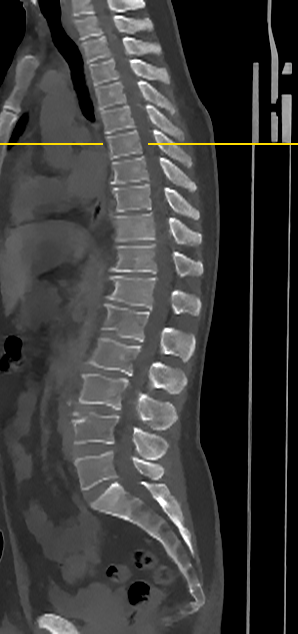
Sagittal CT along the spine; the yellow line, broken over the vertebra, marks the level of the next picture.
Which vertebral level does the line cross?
Level: T7.
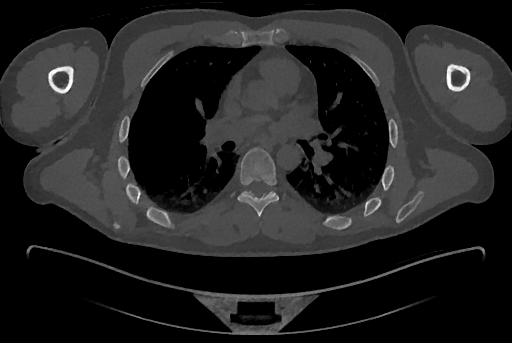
Transverse CT slice, bone window.
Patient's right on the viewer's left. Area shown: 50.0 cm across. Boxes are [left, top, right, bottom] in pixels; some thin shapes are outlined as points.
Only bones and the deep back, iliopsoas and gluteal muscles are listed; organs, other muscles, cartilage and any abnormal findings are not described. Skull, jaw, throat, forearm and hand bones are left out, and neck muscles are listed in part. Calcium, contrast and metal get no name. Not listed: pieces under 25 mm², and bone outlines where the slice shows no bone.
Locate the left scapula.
At [396, 192, 421, 220].
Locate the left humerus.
At [447, 63, 470, 91].
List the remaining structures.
Sternum: [238, 30, 276, 45]
Left 3rd rib: [351, 55, 377, 85]
Right 5th rib: [118, 156, 128, 177]
Right 7th rib: [146, 207, 173, 226]
Right 4th rib: [120, 115, 130, 142]
Right deep back muscles: [209, 204, 254, 234]
Left 7th rib: [323, 215, 351, 229]
T7 vertebra: [239, 149, 275, 185] and [238, 194, 278, 216]
Left 4th rib: [389, 118, 397, 146]
Right humerus: [47, 65, 74, 93]
Left 5th rib: [381, 166, 393, 189]
Right 6th rib: [126, 184, 139, 203]
Left deep back muscles: [266, 204, 310, 234]
Left 6th rib: [365, 198, 380, 216]
Right 3rd rib: [141, 50, 173, 86]